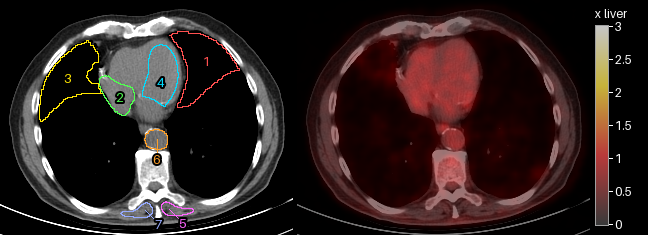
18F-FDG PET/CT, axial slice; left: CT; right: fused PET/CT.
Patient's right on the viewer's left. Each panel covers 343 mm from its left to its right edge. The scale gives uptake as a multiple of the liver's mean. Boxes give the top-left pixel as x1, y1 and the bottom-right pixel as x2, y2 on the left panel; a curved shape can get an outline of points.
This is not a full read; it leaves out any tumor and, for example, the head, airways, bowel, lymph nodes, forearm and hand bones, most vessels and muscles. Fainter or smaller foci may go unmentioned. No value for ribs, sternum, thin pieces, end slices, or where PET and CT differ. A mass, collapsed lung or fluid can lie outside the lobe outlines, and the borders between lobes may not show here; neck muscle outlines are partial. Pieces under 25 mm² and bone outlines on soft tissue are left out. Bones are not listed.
Chest.
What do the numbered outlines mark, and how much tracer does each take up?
1: left upper lobe, mean uptake 0.1 times the liver's
2: right atrium, mean uptake 0.9 times the liver's
3: right middle lobe, mean uptake 0.3 times the liver's
4: left ventricle, mean uptake 0.8 times the liver's
5: left deep back muscles
6: aorta, mean uptake 0.8 times the liver's
7: right deep back muscles, mean uptake 0.3 times the liver's
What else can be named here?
Left lower lobe: x1=165 y1=71 x2=257 y2=197; mean uptake 0.2 times the liver's
Right lower lobe: x1=40 y1=94 x2=140 y2=205; mean uptake 0.2 times the liver's
Myocardium: outline 157,39 173,43 184,65 183,90 171,108 166,105 176,90 179,72 176,57 166,44 159,43 150,49 141,95 135,87 142,54 148,44
Left atrium: x1=139 y1=97 x2=163 y2=119; mean uptake 0.8 times the liver's
Right ventricle: x1=108 y1=43 x2=148 y2=87; mean uptake 0.8 times the liver's